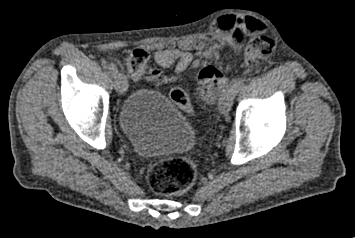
Axial CT, soft-tissue window.
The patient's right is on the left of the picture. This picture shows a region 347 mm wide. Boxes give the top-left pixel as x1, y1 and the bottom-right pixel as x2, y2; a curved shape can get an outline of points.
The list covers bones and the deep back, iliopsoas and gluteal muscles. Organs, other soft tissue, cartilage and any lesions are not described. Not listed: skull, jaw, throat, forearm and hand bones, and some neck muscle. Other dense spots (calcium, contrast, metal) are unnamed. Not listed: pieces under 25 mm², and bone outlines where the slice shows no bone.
Pelvic level.
The left iliac bone and acetabulum are at x1=232 y1=92 x2=285 y2=164. The right iliac bone and acetabulum are at x1=61 y1=66 x2=108 y2=148. Sacrum at x1=129 y1=200 x2=180 y2=217 and x1=184 y1=205 x2=200 y2=214. Left gluteus maximus at outline 318,157 320,167 308,181 256,197 224,213 212,214 207,210 219,195 253,175 303,165. The right gluteus maximus is at outline 27,137 86,166 123,197 124,207 112,207 98,197 67,187 36,171 25,145. Left gluteus medius: x1=284 y1=103 x2=329 y2=165. Right gluteus medius at x1=18 y1=77 x2=55 y2=144. The left gluteus minimus is at outline 301,95 309,98 305,124 285,153 270,156 289,130 296,100. Right gluteus minimus at outline 47,69 52,71 58,107 75,137 62,131 45,108 41,85 42,75. Left iliopsoas muscle at x1=242 y1=66 x2=297 y2=96. The right iliopsoas muscle is at x1=61 y1=48 x2=109 y2=85.